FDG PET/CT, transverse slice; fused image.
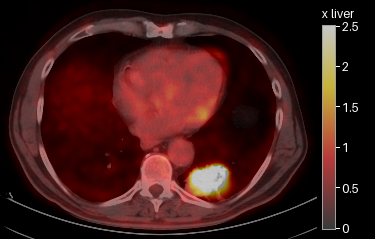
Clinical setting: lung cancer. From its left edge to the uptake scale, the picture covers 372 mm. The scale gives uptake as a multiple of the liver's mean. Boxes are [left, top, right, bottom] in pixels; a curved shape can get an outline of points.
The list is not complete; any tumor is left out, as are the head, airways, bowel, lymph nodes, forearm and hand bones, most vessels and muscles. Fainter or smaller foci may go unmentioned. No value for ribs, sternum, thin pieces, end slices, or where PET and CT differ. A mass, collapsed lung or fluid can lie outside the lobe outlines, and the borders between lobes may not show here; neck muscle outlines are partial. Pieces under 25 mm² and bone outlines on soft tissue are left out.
The slice passes through the chest.
Structures:
Left lower lobe: [179, 97, 275, 201]; mean uptake 0.4 times the liver's
Right lower lobe: [43, 112, 142, 200]; mean uptake 0.4 times the liver's
Right middle lobe: [42, 33, 146, 143]; mean uptake 0.4 times the liver's
Left upper lobe: [194, 35, 274, 119]; mean uptake 0.2 times the liver's
Myocardium: outline 200,51 209,52 218,59 222,69 222,81 209,113 198,124 189,126 186,122 202,109 210,95 214,82 213,65 205,58 195,59 185,68 174,88 160,92 160,89 181,62
Left atrium: [134, 107, 185, 138]; mean uptake 0.7 times the liver's
Right atrium: [110, 69, 146, 119]; mean uptake 0.7 times the liver's
Left ventricle: [158, 59, 213, 121]; mean uptake 0.7 times the liver's
Right ventricle: [133, 48, 191, 90]; mean uptake 0.6 times the liver's
Aorta: [167, 138, 193, 165]; mean uptake 0.8 times the liver's
Left deep back muscles: [161, 201, 202, 218]; mean uptake 0.4 times the liver's
Right deep back muscles: [115, 200, 152, 217]; mean uptake 0.3 times the liver's
Sternum: [146, 23, 171, 37]
Vertebrae (parts of two levels): [140, 155, 171, 197] and [151, 199, 161, 210]; mean uptake 0.8 times the liver's
Right ribs: [69, 26, 90, 41] and [41, 59, 52, 79] and [37, 98, 42, 123] and [40, 147, 68, 194] and outline 138,181 141,186 130,198 114,204 102,205 103,203 120,197 129,191
Left ribs: [251, 47, 266, 64] and [272, 81, 280, 97] and [276, 110, 282, 129] and outline 268,156 270,156 270,159 259,178 247,191 233,200 247,188 and outline 172,181 188,194 211,206 207,207 185,201 171,188
A focus of increased uptake lies in the chest, left of the midline, next to the left lower lobe, at [189, 163, 229, 195]; peak above 2.5 times the liver's mean, the top of the scale.